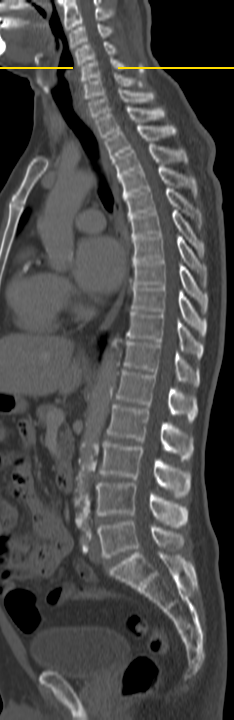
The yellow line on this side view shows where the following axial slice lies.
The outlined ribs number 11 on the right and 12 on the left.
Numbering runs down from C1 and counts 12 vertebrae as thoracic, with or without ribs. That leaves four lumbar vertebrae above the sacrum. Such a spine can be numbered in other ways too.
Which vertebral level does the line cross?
Level: C5.
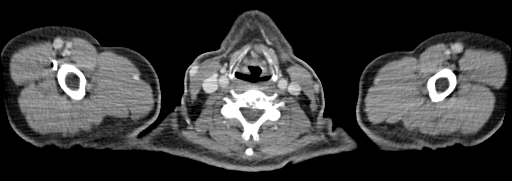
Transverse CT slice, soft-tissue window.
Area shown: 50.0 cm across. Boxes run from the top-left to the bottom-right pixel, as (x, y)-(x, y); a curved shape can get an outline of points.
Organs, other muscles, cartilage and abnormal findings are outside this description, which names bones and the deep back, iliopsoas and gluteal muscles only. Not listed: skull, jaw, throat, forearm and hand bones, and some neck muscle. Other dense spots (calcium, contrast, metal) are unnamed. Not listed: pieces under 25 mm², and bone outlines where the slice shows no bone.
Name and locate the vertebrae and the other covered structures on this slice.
C5: (221, 90)-(282, 141). Left humerus at (428, 69)-(456, 101). Right humerus at (55, 63)-(85, 99). Left paraspinal muscles (part): (261, 127)-(277, 145). Right paraspinal muscles (part) at (221, 133)-(231, 138).